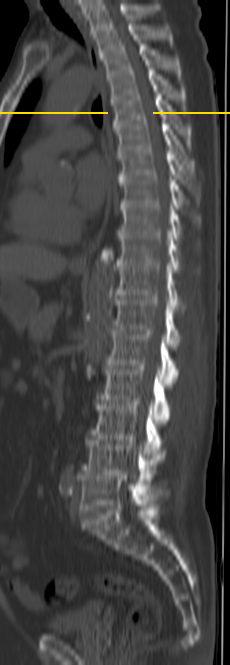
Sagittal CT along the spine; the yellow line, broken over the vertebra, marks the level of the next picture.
The line runs through the body of T5.
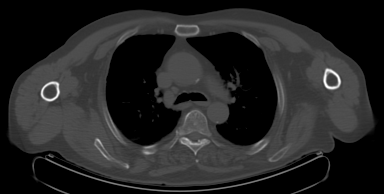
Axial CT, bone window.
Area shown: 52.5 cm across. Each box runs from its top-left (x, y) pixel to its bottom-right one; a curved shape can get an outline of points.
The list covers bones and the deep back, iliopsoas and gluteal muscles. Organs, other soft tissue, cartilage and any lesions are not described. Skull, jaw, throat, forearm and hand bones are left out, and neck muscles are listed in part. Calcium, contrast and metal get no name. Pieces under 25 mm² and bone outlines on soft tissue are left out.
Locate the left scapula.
At (269, 146) to (287, 167).
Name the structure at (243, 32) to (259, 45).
Left 3rd rib.
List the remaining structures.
Left deep back muscles: (199, 146) to (227, 165)
Left 4th rib: (274, 75) to (283, 112)
Right 3rd rib: (117, 30) to (135, 44)
Right 4th rib: outline (104, 107) (106, 108) (114, 127) (125, 144) (122, 143) (110, 129) (104, 115)
Right 6th rib: (172, 130) to (180, 144)
Sternum: (175, 24) to (199, 36)
Left 5th rib: (248, 139) to (268, 154)
Right 5th rib: (142, 145) to (156, 154)
Right deep back muscles: (162, 147) to (191, 165)
Right scapula: outline (96, 138) (99, 139) (105, 150) (112, 157) (127, 164) (127, 169) (114, 169) (112, 162) (94, 144)
Part of T6: (198, 139) to (205, 142)
T5 vertebra: (182, 110) to (208, 134) and (180, 139) to (209, 153)
Right humerus: (41, 81) to (59, 101)
Left humerus: (323, 68) to (340, 89)